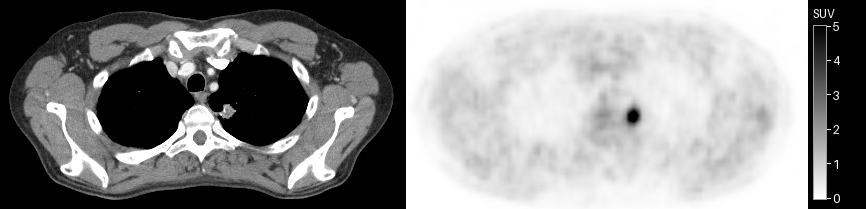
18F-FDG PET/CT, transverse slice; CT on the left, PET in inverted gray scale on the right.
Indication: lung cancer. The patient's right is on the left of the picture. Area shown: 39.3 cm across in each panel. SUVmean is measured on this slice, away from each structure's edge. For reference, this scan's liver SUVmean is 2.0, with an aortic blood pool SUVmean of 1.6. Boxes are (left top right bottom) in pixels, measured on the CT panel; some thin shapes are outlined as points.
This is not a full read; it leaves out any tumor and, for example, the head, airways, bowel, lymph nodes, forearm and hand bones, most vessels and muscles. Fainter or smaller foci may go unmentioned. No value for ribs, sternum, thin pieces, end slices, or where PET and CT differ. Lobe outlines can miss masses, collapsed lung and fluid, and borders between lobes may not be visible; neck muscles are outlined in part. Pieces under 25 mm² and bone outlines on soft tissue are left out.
Chest.
Anatomy and uptake:
Left upper lobe: (208 54 306 144); SUVmean 0.4, well below the liver
Right upper lobe: (98 60 192 147); SUVmean 0.3, well below the liver
Left deep back muscles: (207 151 240 171); SUVmean 0.8
Right deep back muscles: (162 152 197 173); SUVmean 0.8
Left clavicle: (217 40 230 57)
Right clavicle: (168 40 181 57)
Left scapula: outline 341,107 351,107 353,113 340,122 325,156 325,164 334,174 327,179 307,174 289,187 288,179 296,166 332,135 334,114; SUVmean 1.1
Right scapula: outline 50,102 64,106 69,136 105,170 106,185 87,168 73,175 62,171 61,166 71,158 71,149 60,118 47,109; SUVmean 0.9
Sternum: (174 29 231 49)
Vertebrae (parts of two levels): (185 105 214 122) and outline 196,126 209,126 213,136 226,140 234,148 211,148 201,159 187,148 172,156 167,155 171,146 187,136 187,128; SUVmean 1.2
Right ribs: (130 49 152 65) and (93 71 107 87) and (88 111 100 133) and outline 181,122 184,126 183,134 164,151 140,162 125,162 116,156 160,145 175,133
Left ribs: (253 45 269 55) and (293 60 307 82) and (307 97 317 118) and (213 121 241 145) and (268 136 297 151)
A focus of increased uptake lies in the left lung field, in or next to the left upper lobe, at (220 107 234 124); peak above SUV 5, the top of the scale.